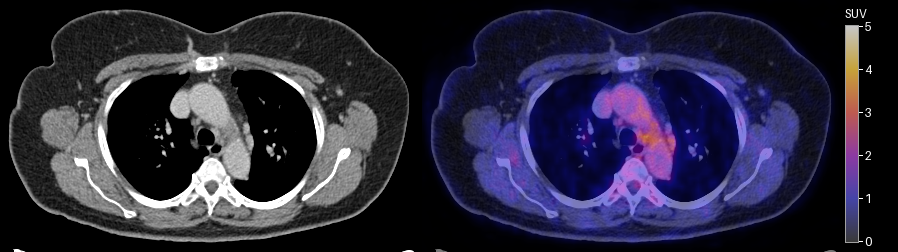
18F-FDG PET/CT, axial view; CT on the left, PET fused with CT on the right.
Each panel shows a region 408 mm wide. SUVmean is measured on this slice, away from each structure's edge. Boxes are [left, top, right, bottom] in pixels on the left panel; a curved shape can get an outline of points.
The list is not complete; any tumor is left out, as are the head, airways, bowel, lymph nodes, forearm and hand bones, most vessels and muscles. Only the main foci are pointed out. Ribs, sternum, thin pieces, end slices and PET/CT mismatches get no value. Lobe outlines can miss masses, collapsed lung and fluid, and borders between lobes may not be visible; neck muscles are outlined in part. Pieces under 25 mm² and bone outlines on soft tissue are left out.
Chest.
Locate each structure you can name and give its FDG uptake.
Outlined structures:
Left lower lobe: [235, 177, 291, 201]
Left upper lobe: [232, 71, 315, 187]; SUVmean 0.6
Right upper lobe: [109, 74, 206, 200]; SUVmean 0.6
Aorta: [189, 84, 229, 127] and [222, 140, 249, 178]; SUVmean 2.0
Left deep back muscles: [215, 201, 243, 218]; SUVmean 0.9
Right deep back muscles: [179, 199, 206, 218]; SUVmean 1.0
Left scapula: [303, 148, 349, 199]
Right scapula: outline 75,158 84,158 87,161 92,182 106,197 134,214 129,217 125,216 119,206 103,197 90,183 86,170 75,162
Sternum: [194, 57, 220, 70]
Vertebrae (parts of two levels): [197, 159, 226, 180] and [196, 184, 206, 194] and [214, 185, 239, 206] and [182, 195, 195, 204] and [205, 196, 218, 214]
Right ribs: [105, 82, 129, 112] and [99, 127, 115, 175] and outline 194,175 197,178 195,187 181,202 171,206 149,206 132,195 134,193 153,201 165,201 186,190
Left ribs: [276, 73, 303, 95] and [313, 108, 323, 147] and outline 227,179 236,191 255,202 274,201 303,184 280,206 260,208 247,206 231,194 226,187